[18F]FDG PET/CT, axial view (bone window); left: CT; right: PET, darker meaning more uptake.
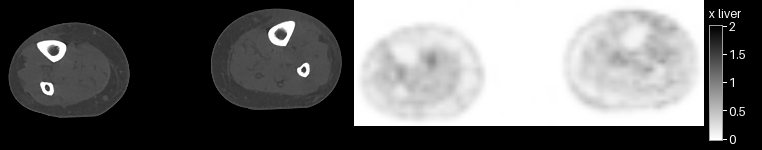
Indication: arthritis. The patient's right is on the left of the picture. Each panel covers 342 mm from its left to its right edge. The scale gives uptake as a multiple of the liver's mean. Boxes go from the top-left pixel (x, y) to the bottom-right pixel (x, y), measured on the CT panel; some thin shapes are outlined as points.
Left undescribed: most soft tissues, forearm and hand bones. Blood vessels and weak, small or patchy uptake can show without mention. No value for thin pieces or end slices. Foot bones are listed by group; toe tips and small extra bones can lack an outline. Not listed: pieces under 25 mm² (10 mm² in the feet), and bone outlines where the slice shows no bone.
Lower legs.
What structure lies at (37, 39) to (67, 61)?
Right tibia, mean uptake 0.1 times the liver's.
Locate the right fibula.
At (40, 80) to (55, 95).
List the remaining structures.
Left tibia: (267, 19) to (296, 45); mean uptake 0.1 times the liver's
Left fibula: (297, 62) to (309, 76)